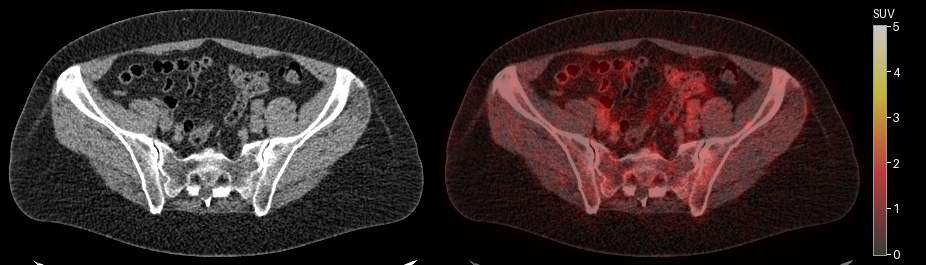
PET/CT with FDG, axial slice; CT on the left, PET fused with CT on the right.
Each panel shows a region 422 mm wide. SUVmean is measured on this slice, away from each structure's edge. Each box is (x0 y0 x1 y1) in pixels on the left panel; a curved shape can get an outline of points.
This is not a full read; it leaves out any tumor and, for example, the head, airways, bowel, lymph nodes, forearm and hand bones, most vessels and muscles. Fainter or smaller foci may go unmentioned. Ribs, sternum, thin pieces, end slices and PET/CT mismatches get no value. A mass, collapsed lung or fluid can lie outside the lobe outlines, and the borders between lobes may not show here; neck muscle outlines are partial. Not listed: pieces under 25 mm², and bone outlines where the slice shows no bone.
Pelvic level.
Left iliac artery: (252 99 263 113). Right iliac artery: (160 108 168 116). The left iliac vein is at (249 117 263 132). Right iliac vein at (160 117 172 130). Left deep back muscles, (215 199 243 213), SUVmean 0.4. Right deep back muscles, (173 196 202 213), SUVmean 0.6. The left gluteus maximus is at (277 176 322 204), SUVmean 0.5. Right gluteus maximus outline 90,162 125,176 142,193 143,200 136,203 107,184 90,169: SUVmean 0.6. Left gluteus medius, outline 357,100 365,104 366,118 362,132 349,149 297,180 283,183 284,171 293,157 310,140 336,128, SUVmean 0.6. The right gluteus medius is at outline 58,105 65,107 90,130 122,148 131,160 135,176 61,143 53,130 52,113, SUVmean 0.7. The left gluteus minimus is at (321 113 345 130). Right gluteus minimus: outline 69,104 99,122 108,132 103,132 76,119 67,109. Left iliopsoas (263 79 335 135): SUVmean 0.7. Right iliopsoas, (90 88 159 132), SUVmean 0.6. Left ilium outline 337,68 345,68 354,76 349,82 342,109 294,150 276,182 268,210 257,215 253,194 260,180 263,153 269,140 294,136 320,115 334,96: SUVmean 1.0. Right ilium outline 73,65 79,65 80,76 92,101 109,119 152,140 157,151 163,196 159,212 150,210 140,173 120,137 84,113 64,95 62,89 56,92 58,77: SUVmean 0.9. Sacrum, (157 142 265 206), SUVmean 0.9.